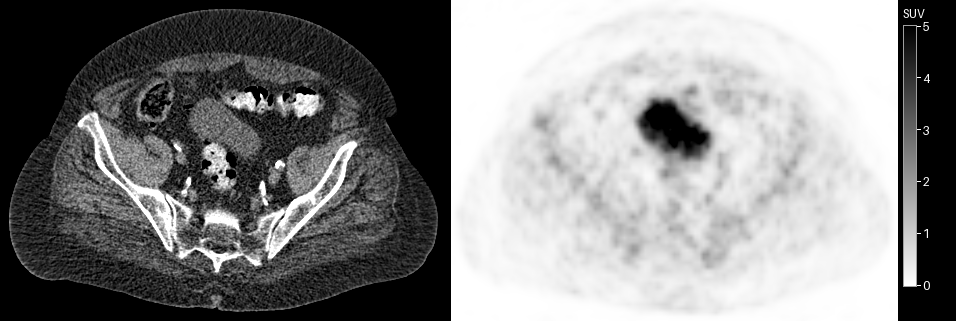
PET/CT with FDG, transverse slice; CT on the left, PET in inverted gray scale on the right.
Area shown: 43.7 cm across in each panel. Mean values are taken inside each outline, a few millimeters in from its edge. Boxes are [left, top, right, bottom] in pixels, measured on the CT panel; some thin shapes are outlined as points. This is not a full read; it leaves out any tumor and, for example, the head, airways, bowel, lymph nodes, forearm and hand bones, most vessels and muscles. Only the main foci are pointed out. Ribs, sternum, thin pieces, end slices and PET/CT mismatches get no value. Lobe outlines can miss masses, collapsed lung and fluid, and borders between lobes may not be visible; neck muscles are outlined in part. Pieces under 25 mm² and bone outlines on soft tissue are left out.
Pelvic level.
| Structure | Location | Uptake |
|---|---|---|
| left iliac artery | [275, 160, 283, 169] | - |
| right iliac artery | [172, 140, 182, 149] | - |
| left iliac vein | [269, 170, 280, 184] | - |
| right iliac vein | [175, 151, 185, 164] | - |
| left deep back muscles | [228, 260, 250, 278] | SUVmean 0.6 |
| right deep back muscles | [186, 254, 211, 272] | SUVmean 0.5 |
| left gluteus maximus | [266, 230, 384, 279] | SUVmean 0.5 |
| right gluteus maximus | [60, 216, 171, 272] | SUVmean 0.5 |
| left gluteus medius | [306, 159, 391, 233] | SUVmean 0.6 |
| right gluteus medius | [52, 159, 145, 224] | SUVmean 0.6 |
| left gluteus minimus | outline 357,150 370,151 376,157 374,166 347,198 331,209 323,209 348,178 349,160 | SUVmean 0.7 |
| right gluteus minimus | outline 78,136 88,139 97,166 123,195 100,186 81,169 75,158 | SUVmean 0.7 |
| left iliopsoas | [286, 133, 351, 193] | SUVmean 0.6 |
| right iliopsoas | [106, 127, 170, 186] | SUVmean 0.6 |
| left ilium | outline 352,140 356,146 347,160 344,179 336,192 269,258 272,234 283,218 283,211 292,200 314,186 337,151 | SUVmean 1.2 |
| right ilium | outline 89,113 97,114 119,166 143,187 154,188 167,197 165,201 170,208 173,230 171,250 164,246 135,200 98,166 94,139 78,126 78,122 | SUVmean 1.3 |
| sacrum | [168, 197, 282, 272] | SUVmean 1.1 |
Further areas of uptake in the abdomen or pelvis: [190, 102, 256, 154]; peak above SUV 5, the top of the scale.